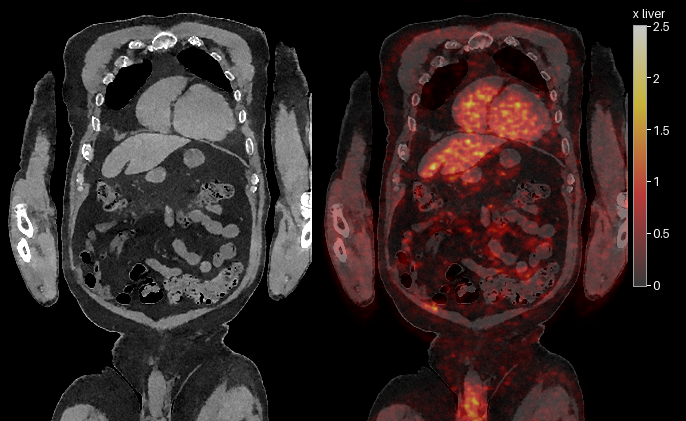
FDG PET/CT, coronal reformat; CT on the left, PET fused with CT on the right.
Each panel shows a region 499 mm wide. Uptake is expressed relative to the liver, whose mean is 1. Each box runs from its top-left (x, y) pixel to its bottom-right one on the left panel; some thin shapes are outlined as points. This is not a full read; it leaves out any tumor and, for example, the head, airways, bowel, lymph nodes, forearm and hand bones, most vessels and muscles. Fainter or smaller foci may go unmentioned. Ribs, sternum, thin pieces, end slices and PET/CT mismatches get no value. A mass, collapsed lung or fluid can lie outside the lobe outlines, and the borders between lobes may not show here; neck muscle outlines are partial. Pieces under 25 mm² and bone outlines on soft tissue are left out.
The plane lies in the front part of the trunk.
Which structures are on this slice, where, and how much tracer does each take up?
[{"structure": "liver", "location": "(101, 131) to (189, 176)", "uptake": "here 0.8 times the whole liver's mean"}, {"structure": "right middle lobe", "location": "(105, 84) to (139, 108)", "uptake": "mean uptake 0.1 times the liver's"}, {"structure": "left upper lobe", "location": "(178, 47) to (231, 89)", "uptake": "mean uptake 0.1 times the liver's"}, {"structure": "right upper lobe", "location": "(107, 60) to (150, 90)", "uptake": "mean uptake 0.1 times the liver's"}, {"structure": "stomach", "location": "(183, 147) to (204, 166) and (144, 166) to (165, 183)", "uptake": "mean uptake 0.4 times the liver's"}, {"structure": "right atrium", "location": "(139, 96) to (165, 125)", "uptake": "mean uptake 1.1 times the liver's"}, {"structure": "right ventricle", "location": "(173, 84) to (229, 140)", "uptake": "mean uptake 0.8 times the liver's"}, {"structure": "left humerus", "location": "(300, 187) to (311, 206)", "uptake": "mean uptake 0.3 times the liver's"}, {"structure": "sternum", "location": "(151, 31) to (176, 49)"}, {"structure": "right ribs", "location": "(129, 42) to (133, 46) and (103, 74) to (112, 83) and (96, 94) to (103, 105) and (92, 117) to (99, 130)"}, {"structure": "left ribs", "location": "(190, 36) to (201, 45) and (210, 54) to (220, 60) and (224, 71) to (232, 79) and (233, 91) to (239, 100) and (239, 111) to (243, 121) and (244, 139) to (252, 155)"}]